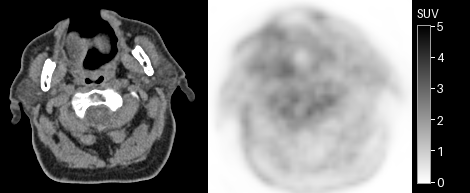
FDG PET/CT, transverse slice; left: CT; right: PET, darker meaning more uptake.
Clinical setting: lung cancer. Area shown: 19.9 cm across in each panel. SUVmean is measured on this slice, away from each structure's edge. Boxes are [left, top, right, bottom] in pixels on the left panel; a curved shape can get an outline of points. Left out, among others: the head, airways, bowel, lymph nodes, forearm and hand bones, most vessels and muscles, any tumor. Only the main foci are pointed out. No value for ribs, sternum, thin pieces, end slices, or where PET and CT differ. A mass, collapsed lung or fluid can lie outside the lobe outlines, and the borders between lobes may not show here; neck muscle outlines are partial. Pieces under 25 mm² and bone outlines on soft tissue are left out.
Level of the upper cervical spine.
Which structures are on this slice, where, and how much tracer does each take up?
Cervical vertebra: [72, 90, 119, 116]; mean SUV 2.3